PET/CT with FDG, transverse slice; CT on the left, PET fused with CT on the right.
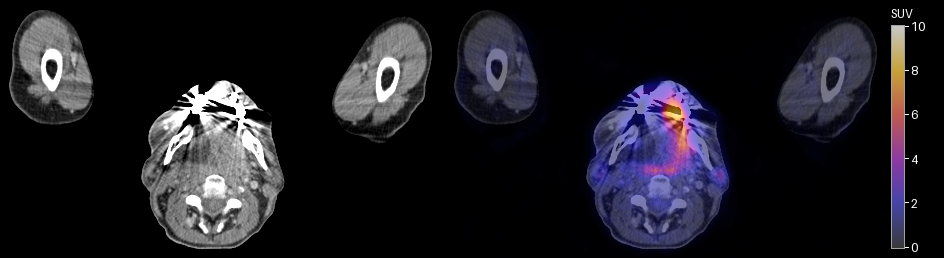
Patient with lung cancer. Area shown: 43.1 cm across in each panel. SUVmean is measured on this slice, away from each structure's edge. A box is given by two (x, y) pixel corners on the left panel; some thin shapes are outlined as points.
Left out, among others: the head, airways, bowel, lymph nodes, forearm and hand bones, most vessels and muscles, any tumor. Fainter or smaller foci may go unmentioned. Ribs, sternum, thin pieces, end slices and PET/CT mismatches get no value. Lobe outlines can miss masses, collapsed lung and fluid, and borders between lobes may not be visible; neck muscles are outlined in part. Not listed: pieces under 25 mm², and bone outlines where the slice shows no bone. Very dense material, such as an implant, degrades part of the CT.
Level of the upper cervical spine.
The left humerus is at (376, 56)-(398, 102), SUVmean 0.3. Right humerus, (41, 48)-(61, 91), SUVmean 0.5. The cervical vertebrae (parts of two levels) are at (204, 175)-(224, 193) and (187, 195)-(198, 203) and (191, 200)-(201, 211) and (222, 200)-(240, 213) and (201, 223)-(207, 231) and (218, 223)-(223, 231).
An area of increased uptake lies at the level of the upper neck, over 4 cm in front of the spine, covering (194, 87)-(252, 176); peak SUV 8.7 in this picture. A focus of increased uptake lies at the level of the upper neck, far left of the midline, at (269, 170)-(278, 180); peak SUV 3.3 in this picture. There is a focus of increased uptake at the level of the upper neck, over 4 cm in front of the spine (peak SUV 3.2 in this picture), at (189, 89)-(206, 97).